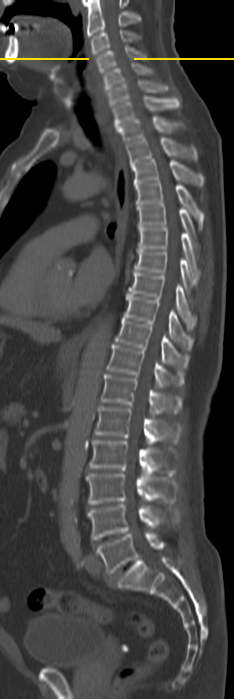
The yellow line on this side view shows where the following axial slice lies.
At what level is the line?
The line crosses the C4 vertebral body.
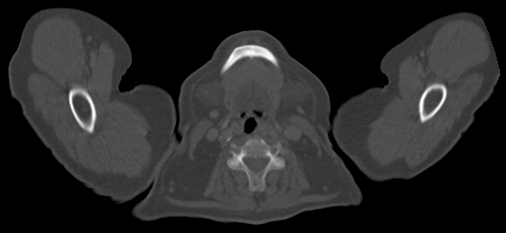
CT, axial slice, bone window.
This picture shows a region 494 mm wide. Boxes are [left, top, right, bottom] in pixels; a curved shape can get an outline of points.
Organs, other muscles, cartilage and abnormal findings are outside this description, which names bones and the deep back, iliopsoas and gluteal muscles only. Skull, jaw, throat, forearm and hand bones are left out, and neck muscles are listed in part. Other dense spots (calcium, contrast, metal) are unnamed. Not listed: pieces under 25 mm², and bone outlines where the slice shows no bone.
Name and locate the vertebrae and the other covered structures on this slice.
Structures:
- C4 vertebra: [228, 139, 287, 190]
- Left humerus: [418, 82, 446, 123]
- Right humerus: [69, 86, 97, 134]